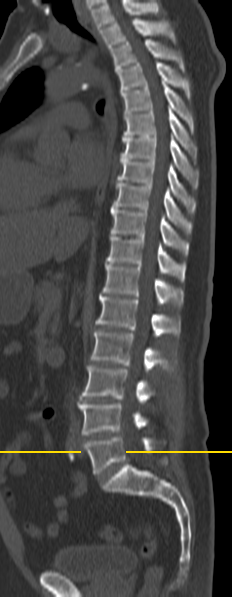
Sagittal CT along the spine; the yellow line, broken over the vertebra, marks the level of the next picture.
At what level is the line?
The line crosses the L5 vertebral body.
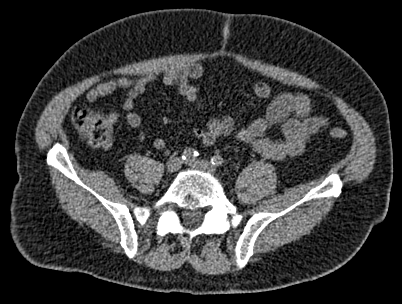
CT, axial slice, soft-tissue window.
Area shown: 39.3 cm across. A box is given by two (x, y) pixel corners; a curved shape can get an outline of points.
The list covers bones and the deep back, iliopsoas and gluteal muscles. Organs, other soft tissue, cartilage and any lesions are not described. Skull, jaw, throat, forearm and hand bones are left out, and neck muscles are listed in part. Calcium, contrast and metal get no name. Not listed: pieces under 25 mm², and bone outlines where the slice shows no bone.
Anatomy:
- L5 vertebra: (156, 170)-(234, 237) and (159, 215)-(180, 234)
- Left ilium: outline (330, 174) (339, 175) (340, 193) (301, 203) (270, 220) (258, 232) (252, 243) (252, 253) (245, 265) (239, 268) (236, 265) (236, 243) (250, 218) (255, 214) (272, 214) (285, 209) (319, 186)
- Right ilium: outline (56, 143) (65, 147) (69, 162) (82, 180) (107, 200) (125, 204) (137, 237) (134, 256) (127, 256) (121, 245) (121, 231) (112, 212) (88, 189) (49, 163) (47, 154)
- Sacrum: (135, 207)-(149, 223) and (232, 215)-(242, 226)
- Left deep back muscles: (195, 238)-(232, 273)
- Right deep back muscles: (141, 232)-(183, 268)
- Left gluteus medius: (256, 197)-(332, 251)
- Right gluteus medius: outline (53, 169) (111, 215) (118, 231) (115, 239) (104, 236) (67, 213) (50, 182) (50, 170)
- Left iliopsoas: (235, 163)-(315, 211)
- Right psoas: (126, 155)-(162, 189)
- Right iliacus: (76, 164)-(125, 200)